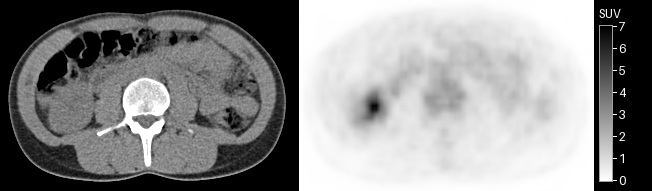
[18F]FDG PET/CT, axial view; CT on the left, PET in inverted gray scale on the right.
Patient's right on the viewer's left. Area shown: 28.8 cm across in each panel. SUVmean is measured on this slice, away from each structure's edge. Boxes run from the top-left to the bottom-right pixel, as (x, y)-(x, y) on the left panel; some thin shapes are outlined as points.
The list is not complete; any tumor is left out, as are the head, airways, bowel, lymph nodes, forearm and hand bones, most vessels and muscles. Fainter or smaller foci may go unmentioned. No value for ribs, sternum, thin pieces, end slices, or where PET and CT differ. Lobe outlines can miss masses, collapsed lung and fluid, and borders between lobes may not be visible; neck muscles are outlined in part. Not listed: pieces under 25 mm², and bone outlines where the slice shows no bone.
Abdominal level.
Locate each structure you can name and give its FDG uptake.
[{"structure": "right kidney", "location": "(49, 94)-(91, 130)", "uptake": "SUVmean 3.4"}, {"structure": "aorta", "location": "(146, 63)-(159, 73)"}, {"structure": "left deep back muscles", "location": "(154, 131)-(213, 170)", "uptake": "SUVmean 0.5"}, {"structure": "right deep back muscles", "location": "(79, 134)-(141, 170)", "uptake": "SUVmean 0.6"}, {"structure": "left psoas", "location": "(169, 80)-(195, 121)", "uptake": "SUVmean 0.9"}, {"structure": "right psoas", "location": "(96, 83)-(121, 121)", "uptake": "SUVmean 0.9"}, {"structure": "vertebra", "location": "(117, 79)-(168, 165)", "uptake": "SUVmean 2.4"}]
Increased uptake in or close to the right kidney lies at (68, 96)-(81, 117); peak SUV 6.9 in this picture.